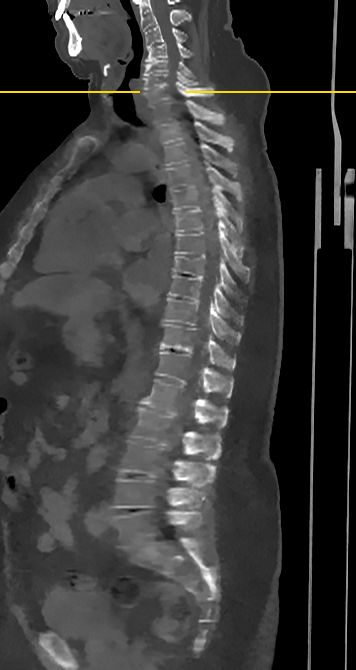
The yellow line on this side view shows where the following axial slice lies.
The line runs through the body of C7.
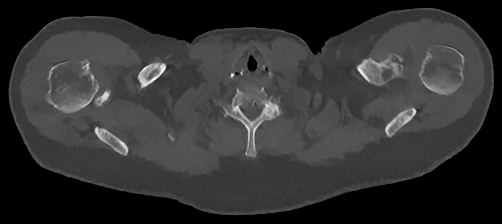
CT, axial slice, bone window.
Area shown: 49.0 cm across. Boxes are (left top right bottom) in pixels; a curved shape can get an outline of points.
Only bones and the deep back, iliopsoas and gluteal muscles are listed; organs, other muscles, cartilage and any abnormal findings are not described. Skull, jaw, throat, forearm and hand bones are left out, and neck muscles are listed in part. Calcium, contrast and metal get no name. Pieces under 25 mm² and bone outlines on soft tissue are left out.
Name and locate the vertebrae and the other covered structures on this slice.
Labeled structures:
C7: outline 247,84 263,90 269,98 269,102 259,108 239,107 248,123 255,123 270,107 279,107 278,117 262,123 256,130 255,155 245,154 247,129 236,120 230,122 222,115 221,107 213,103 230,103 239,89 244,89
Left clavicle: (351 55 402 85)
Right clavicle: (139 58 169 85)
Left humerus: (417 44 465 95)
Right humerus: (45 60 100 114)
Left scapula: (383 107 415 138)
Right scapula: outline 113,64 134,83 135,94 118,92 106,105 90,111 88,107 102,87 115,79 and (96 127 129 157)
Left paraspinal muscles (part): (258 122 294 152)
Right paraspinal muscles (part): (210 121 243 150)